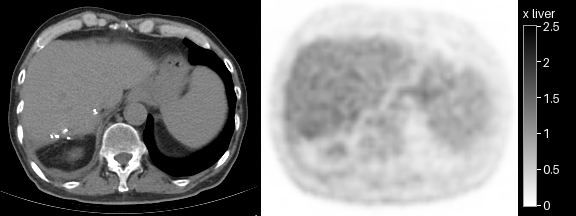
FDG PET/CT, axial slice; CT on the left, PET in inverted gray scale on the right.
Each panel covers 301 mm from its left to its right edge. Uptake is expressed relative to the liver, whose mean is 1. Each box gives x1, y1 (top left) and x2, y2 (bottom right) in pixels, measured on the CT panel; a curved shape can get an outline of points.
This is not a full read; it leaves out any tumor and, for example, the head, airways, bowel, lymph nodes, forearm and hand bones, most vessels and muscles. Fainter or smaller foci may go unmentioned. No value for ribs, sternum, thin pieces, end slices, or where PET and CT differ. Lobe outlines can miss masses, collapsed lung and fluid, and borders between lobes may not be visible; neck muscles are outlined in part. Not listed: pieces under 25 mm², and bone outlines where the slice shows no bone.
Level of the lung bases and upper abdomen.
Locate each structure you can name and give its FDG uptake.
| Structure | Location | Uptake |
|---|---|---|
| right kidney | x1=70 y1=149 x2=81 y2=158 | - |
| liver | x1=23 y1=40 x2=158 y2=146 | mean uptake on this slice 1.0 times the whole liver's mean |
| left lower lobe | outline 198,47 212,51 231,77 235,94 233,128 226,149 212,164 191,175 173,176 157,167 148,151 143,137 148,115 151,117 151,136 155,148 170,159 188,158 213,144 224,131 229,119 229,97 224,79 214,68 189,61 189,54 | mean uptake 0.3 times the liver's |
| left upper lobe | x1=184 y1=40 x2=197 y2=53 | - |
| spleen | x1=161 y1=67 x2=227 y2=148 | mean uptake 0.8 times the liver's |
| stomach | x1=142 y1=59 x2=188 y2=108 | mean uptake 0.9 times the liver's |
| aorta | x1=123 y1=103 x2=146 y2=125 | mean uptake 0.7 times the liver's |
| left deep back muscles | x1=129 y1=171 x2=170 y2=191 | mean uptake 0.5 times the liver's |
| right deep back muscles | x1=81 y1=174 x2=117 y2=192 | mean uptake 0.5 times the liver's |
| vertebrae (parts of two levels) | x1=101 y1=123 x2=144 y2=165 and x1=111 y1=166 x2=135 y2=191 | mean uptake 0.7 times the liver's |
| right ribs | x1=36 y1=41 x2=41 y2=48 and x1=18 y1=70 x2=24 y2=83 and x1=17 y1=101 x2=22 y2=113 and x1=18 y1=126 x2=22 y2=141 and x1=31 y1=162 x2=46 y2=180 and x1=64 y1=182 x2=79 y2=187 | - |
| left ribs | x1=224 y1=59 x2=232 y2=72 and x1=235 y1=87 x2=240 y2=98 and x1=234 y1=115 x2=238 y2=129 and x1=217 y1=151 x2=228 y2=166 and x1=173 y1=180 x2=187 y2=185 | - |